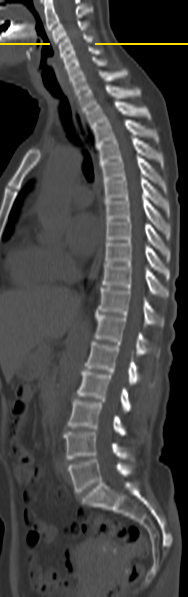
Sagittal CT along the spine; the yellow line, broken over the vertebra, marks the level of the next picture.
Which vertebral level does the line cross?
The slice is at C4.
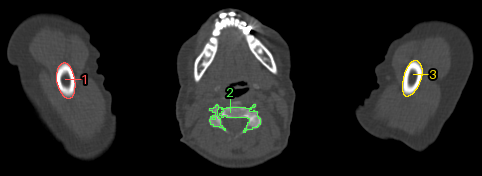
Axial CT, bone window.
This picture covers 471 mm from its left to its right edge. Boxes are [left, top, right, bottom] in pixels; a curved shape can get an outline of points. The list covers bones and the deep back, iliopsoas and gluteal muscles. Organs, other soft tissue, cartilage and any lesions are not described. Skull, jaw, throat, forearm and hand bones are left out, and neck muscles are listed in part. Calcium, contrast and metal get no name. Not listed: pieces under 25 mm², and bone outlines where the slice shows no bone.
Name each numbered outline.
1: right humerus
2: C4
3: left humerus